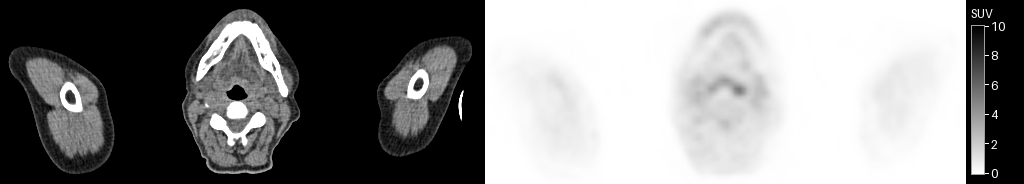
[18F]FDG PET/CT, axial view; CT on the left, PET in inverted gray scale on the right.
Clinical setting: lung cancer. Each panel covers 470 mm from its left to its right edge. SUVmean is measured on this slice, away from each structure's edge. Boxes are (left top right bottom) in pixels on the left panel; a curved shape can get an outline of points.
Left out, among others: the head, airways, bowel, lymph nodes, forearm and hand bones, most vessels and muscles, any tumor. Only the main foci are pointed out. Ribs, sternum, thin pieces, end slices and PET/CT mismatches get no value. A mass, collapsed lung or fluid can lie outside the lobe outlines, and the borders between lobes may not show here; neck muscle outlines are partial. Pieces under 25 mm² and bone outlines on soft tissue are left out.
Level of the middle cervical spine.
Left humerus (407 69 428 99): SUVmean 0.7. The right humerus is at (60 82 82 112), SUVmean 0.7. The cervical vertebrae (parts of two levels) are at (227 101 246 117) and (210 114 225 123) and outline 253,115 263,115 265,122 246,132 245,145 240,139 235,139 230,145 226,132 212,127 213,121 223,121 230,132 238,134 246,128.
Focal uptake at the level of the middle of the neck, near the midline, in front of the spine, at (224 78 260 95): peak SUV 5.2 in this picture.